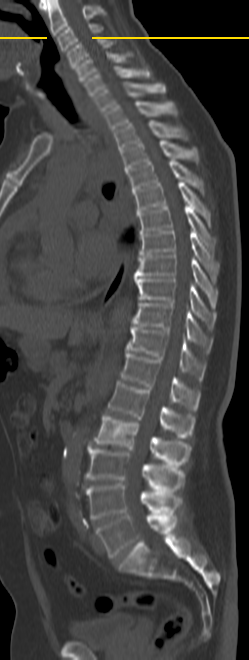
Sagittal CT along the spine; the yellow line, broken over the vertebra, marks the level of the next picture.
The line crosses the C3 vertebral body.
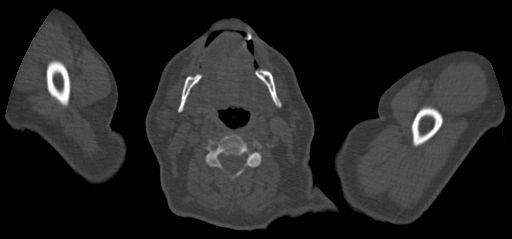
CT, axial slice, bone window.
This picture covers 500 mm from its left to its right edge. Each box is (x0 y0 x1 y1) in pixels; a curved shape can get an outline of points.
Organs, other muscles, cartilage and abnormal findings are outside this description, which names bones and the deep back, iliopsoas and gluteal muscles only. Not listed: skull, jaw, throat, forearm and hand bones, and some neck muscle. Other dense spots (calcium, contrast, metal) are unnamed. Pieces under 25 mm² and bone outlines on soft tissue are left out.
C3 vertebra at (206 135 248 167) and (245 155 260 167) and (252 141 261 147). Part of C4 at (232 170 241 178). Left humerus at (411 106 442 147). The right humerus is at (47 59 70 107).